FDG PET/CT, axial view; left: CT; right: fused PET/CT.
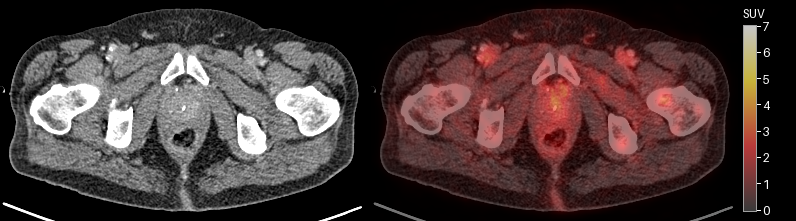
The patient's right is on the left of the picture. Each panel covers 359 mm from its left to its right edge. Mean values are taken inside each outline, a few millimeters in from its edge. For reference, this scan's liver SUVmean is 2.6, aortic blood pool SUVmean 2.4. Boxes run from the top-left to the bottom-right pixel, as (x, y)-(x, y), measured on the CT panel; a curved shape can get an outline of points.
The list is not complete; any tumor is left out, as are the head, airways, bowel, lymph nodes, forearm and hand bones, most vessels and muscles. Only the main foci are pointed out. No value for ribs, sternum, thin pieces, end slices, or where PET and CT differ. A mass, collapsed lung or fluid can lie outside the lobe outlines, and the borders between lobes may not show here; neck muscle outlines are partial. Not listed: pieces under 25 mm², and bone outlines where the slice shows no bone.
Pelvic level.
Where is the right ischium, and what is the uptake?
At (105, 108)-(131, 147); SUVmean 1.4.
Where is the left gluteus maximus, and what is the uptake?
At (202, 139)-(331, 192); SUVmean 0.7.
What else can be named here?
Left iliopsoas: (268, 64)-(298, 84); SUVmean 1.1
Right pubic body: (162, 53)-(184, 84); SUVmean 1.6
Left ischium: (237, 113)-(265, 154); SUVmean 1.5
Right femur: (30, 83)-(101, 134); SUVmean 1.2
Right gluteus maximus: (31, 136)-(162, 192); SUVmean 0.6
Left femur: (274, 86)-(338, 135); SUVmean 1.4
Left pubic body: (188, 54)-(208, 86); SUVmean 1.7
Right iliopsoas: (69, 54)-(102, 78); SUVmean 1.0